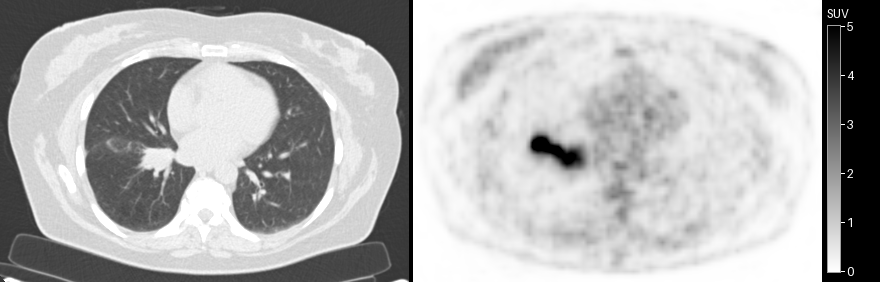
FDG PET/CT, axial slice (lung window); left: CT; right: PET, darker meaning more uptake.
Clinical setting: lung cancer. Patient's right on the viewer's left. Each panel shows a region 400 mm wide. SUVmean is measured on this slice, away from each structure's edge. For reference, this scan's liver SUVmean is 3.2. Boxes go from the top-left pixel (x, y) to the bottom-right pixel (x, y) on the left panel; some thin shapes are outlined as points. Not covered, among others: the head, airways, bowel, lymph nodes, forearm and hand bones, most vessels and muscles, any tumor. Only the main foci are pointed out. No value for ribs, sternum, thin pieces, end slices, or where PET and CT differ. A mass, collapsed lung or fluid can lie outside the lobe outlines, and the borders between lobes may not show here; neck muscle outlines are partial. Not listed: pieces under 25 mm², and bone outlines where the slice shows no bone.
Thoracic level.
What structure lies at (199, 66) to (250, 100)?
Right ventricle, SUVmean about 1.3, below the liver.
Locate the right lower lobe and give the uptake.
At (86, 143) to (192, 231); SUVmean about 0.6, well below the liver.
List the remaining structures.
Vertebrae (parts of two levels): (187, 180) to (225, 222) and (200, 226) to (209, 239)
Right ribs: (123, 51) to (146, 65) and (81, 95) to (92, 119) and (76, 148) to (83, 174) and outline (184, 201) (188, 205) (189, 212) (173, 233) (162, 236) (156, 235) (180, 213) and (93, 206) to (126, 236)
Left ribs: (278, 57) to (294, 67) and (324, 91) to (336, 110) and (335, 140) to (342, 164) and (303, 189) to (331, 227) and outline (227, 202) (229, 203) (227, 209) (230, 215) (243, 229) (255, 237) (254, 240) (235, 233) (222, 215) (222, 206)
Left lower lobe: (232, 115) to (334, 233); SUVmean about 0.7, well below the liver
Right scapula: (59, 166) to (75, 191)
Right middle lobe: (84, 57) to (200, 150); SUVmean about 0.6, well below the liver
Right upper lobe: (130, 57) to (172, 67)
Left upper lobe: outline (253, 60) (277, 63) (299, 72) (325, 100) (329, 114) (321, 114) (279, 138) (266, 141) (280, 114) (278, 97) (265, 79) (230, 64); SUVmean about 0.5, well below the liver
Left deep back muscles: (209, 228) to (249, 251); SUVmean about 1.0
Right deep back muscles: (163, 228) to (199, 248); SUVmean about 1.1
Myocardium: outline (252, 85) (272, 89) (279, 102) (277, 118) (269, 133) (259, 142) (247, 141) (246, 137) (263, 122) (266, 102) (255, 96) (240, 108) (224, 105) (225, 100); SUVmean about 1.2, well below the liver
Sternum: (201, 45) to (227, 55)
Left atrium: (183, 125) to (245, 164); SUVmean about 1.5, below the liver
Aorta: (215, 162) to (237, 184) and (195, 100) to (214, 121); SUVmean about 1.6, below the liver
Left ventricle: (218, 97) to (266, 136); SUVmean about 1.5, below the liver
Right atrium: (166, 83) to (194, 130); SUVmean about 1.4, below the liver
There is a focus of increased uptake in the right lung field (peak over SUV 5, where the scale ends), at (118, 136) to (166, 165).